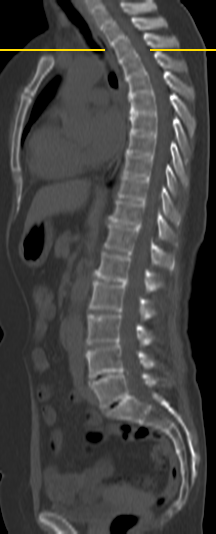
The yellow line on this side view shows where the following axial slice lies.
The line crosses the T3 vertebral body.
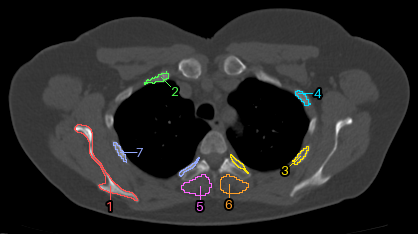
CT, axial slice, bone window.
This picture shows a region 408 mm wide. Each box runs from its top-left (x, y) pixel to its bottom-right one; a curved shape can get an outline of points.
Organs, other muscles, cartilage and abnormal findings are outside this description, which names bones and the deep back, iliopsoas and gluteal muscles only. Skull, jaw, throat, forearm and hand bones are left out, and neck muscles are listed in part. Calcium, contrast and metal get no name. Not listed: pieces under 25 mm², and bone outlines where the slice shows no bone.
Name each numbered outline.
1: right scapula
2: right 1st rib
3: left 4th rib
4: left 2nd rib
5: right deep back muscles
6: left deep back muscles
7: right 4th rib
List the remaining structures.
T3 vertebra: (201, 131) to (226, 153)
Part of T4: (220, 159) to (248, 179) and (183, 160) to (208, 181)
Left 1st rib: (257, 71) to (280, 85)
Left 3rd rib: (309, 119) to (316, 133)
Right 2nd rib: (115, 88) to (131, 102)
Right 3rd rib: (106, 114) to (112, 129)
Left clavicle: (223, 56) to (245, 75)
Right clavicle: (178, 58) to (202, 78)
Left scapula: outline (346, 117) (352, 121) (340, 129) (336, 149) (324, 167) (324, 173) (329, 177) (292, 195) (293, 187) (308, 178) (325, 160) (334, 145) (335, 124)